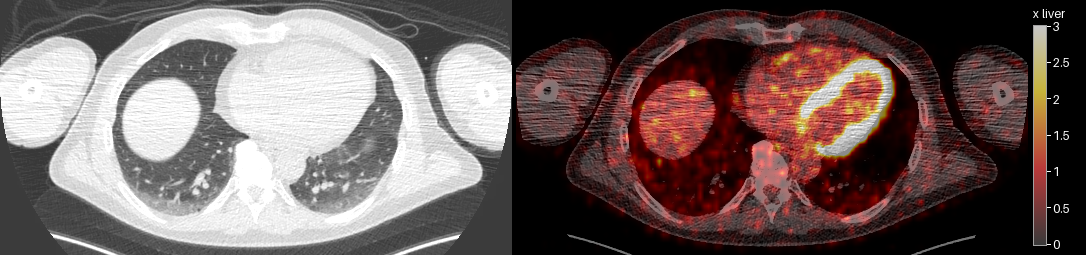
18F-FDG PET/CT, transverse slice (lung window); CT on the left, PET fused with CT on the right.
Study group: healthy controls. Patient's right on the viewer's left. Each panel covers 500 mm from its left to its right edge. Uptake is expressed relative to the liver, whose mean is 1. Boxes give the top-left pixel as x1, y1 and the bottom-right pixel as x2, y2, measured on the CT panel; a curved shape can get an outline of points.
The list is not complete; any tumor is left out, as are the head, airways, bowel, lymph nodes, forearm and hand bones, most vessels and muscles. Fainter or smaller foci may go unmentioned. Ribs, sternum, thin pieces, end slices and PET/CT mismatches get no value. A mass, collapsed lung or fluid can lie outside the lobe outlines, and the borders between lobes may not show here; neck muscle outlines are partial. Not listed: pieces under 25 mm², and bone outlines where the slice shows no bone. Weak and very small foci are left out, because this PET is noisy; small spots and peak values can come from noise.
Level of the lung bases and upper abdomen.
Outlined structures:
- Liver: x1=126 y1=84 x2=194 y2=155; mean uptake on this slice 1.0 times the whole liver's mean
- Left lower lobe: x1=290 y1=133 x2=397 y2=213; mean uptake 0.3 times the liver's
- Right lower lobe: x1=112 y1=104 x2=248 y2=215; mean uptake 0.5 times the liver's
- Right middle lobe: x1=118 y1=39 x2=237 y2=110; mean uptake 0.3 times the liver's
- Left upper lobe: x1=348 y1=59 x2=403 y2=137; mean uptake 0.3 times the liver's
- Myocardium: outline 341,57 357,60 365,66 370,76 370,96 356,124 342,138 327,147 312,147 308,140 322,139 333,133 357,104 361,90 357,69 351,65 338,65 307,93 282,104 281,99 318,66; mean uptake 2.7 times the liver's
- Left atrium: x1=261 y1=114 x2=307 y2=145; mean uptake 1.4 times the liver's
- Right atrium: x1=228 y1=68 x2=276 y2=130; mean uptake 0.9 times the liver's
- Left ventricle: x1=281 y1=65 x2=360 y2=139; mean uptake 1.7 times the liver's
- Right ventricle: x1=260 y1=43 x2=340 y2=99; mean uptake 1.0 times the liver's
- Aorta: x1=276 y1=151 x2=306 y2=181; mean uptake 0.8 times the liver's
- Left deep back muscles: x1=260 y1=205 x2=308 y2=230; mean uptake 0.3 times the liver's
- Right deep back muscles: x1=209 y1=203 x2=251 y2=229; mean uptake 0.4 times the liver's
- Left humerus: x1=476 y1=81 x2=497 y2=105; mean uptake 0.2 times the liver's
- Right humerus: x1=19 y1=79 x2=42 y2=101; mean uptake 0.1 times the liver's
- Sternum: x1=244 y1=26 x2=277 y2=43
- Vertebrae (parts of two levels): x1=235 y1=142 x2=274 y2=198 and x1=244 y1=197 x2=271 y2=221
- Right ribs: x1=137 y1=40 x2=168 y2=62 and x1=111 y1=77 x2=125 y2=102 and x1=104 y1=125 x2=113 y2=152 and outline 233,178 236,180 236,189 229,194 220,206 204,213 and outline 121,183 143,203 147,210 163,222 157,221 137,209 121,192
- Left ribs: x1=372 y1=54 x2=396 y2=76 and x1=403 y1=100 x2=411 y2=127 and x1=392 y1=142 x2=404 y2=170 and x1=273 y1=180 x2=293 y2=204 and outline 369,199 371,199 370,204 353,218 347,221 326,221 329,217 353,210